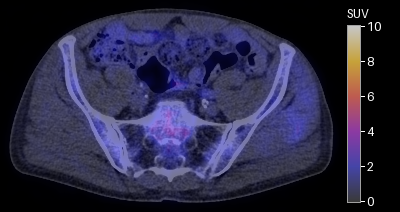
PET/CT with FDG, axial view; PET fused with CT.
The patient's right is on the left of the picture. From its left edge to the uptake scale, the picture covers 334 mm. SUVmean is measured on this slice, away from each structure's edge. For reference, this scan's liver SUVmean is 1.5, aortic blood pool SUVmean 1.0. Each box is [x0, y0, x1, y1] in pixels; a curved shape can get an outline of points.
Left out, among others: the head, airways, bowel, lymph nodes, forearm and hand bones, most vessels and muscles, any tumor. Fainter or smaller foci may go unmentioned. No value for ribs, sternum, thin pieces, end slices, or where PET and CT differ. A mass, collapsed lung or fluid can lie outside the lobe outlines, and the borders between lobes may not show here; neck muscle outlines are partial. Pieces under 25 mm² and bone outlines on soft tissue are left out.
Pelvic level.
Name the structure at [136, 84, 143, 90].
Right iliac artery.
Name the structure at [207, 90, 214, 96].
Left iliac artery.
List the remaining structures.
Right iliac vein: [130, 91, 143, 107]
Left gluteus minimus: outline 293,59 297,59 300,64 297,89 289,103 274,118 262,123 286,92; SUVmean about 1.1
Right gluteus medius: [32, 67, 97, 149]; SUVmean about 0.6
Right deep back muscles: [136, 171, 164, 189]; SUVmean about 0.7
Left gluteus maximus: outline 307,142 315,145 317,153 303,166 234,189 216,187 222,179 250,162 280,156; SUVmean about 0.4
Sacrum: [112, 101, 229, 181]; SUVmean about 1.5
Left deep back muscles: [176, 176, 197, 189]
Left gluteus medius: outline 304,71 311,74 315,85 315,120 311,129 252,158 241,158 245,145 295,101; SUVmean about 1.4
Left ilium: outline 281,44 294,48 285,92 258,122 228,169 212,175 213,161 229,136 230,124 249,116 269,95 281,60; SUVmean about 1.4
Right gluteus minimus: outline 55,54 61,59 64,86 83,118 76,116 56,92 52,81; SUVmean about 0.7
Left iliopsoas: [213, 54, 280, 116]; SUVmean about 0.6
Right gluteus maximus: [27, 127, 124, 189]; SUVmean about 0.5
Right ilium: outline 65,36 74,36 75,39 72,50 81,92 102,114 112,119 111,126 126,162 124,172 110,163 87,116 68,92 64,56 59,47 59,41; SUVmean about 1.5
Left iliac vein: [204, 102, 218, 115]
Right iliopsoas: [76, 56, 134, 113]; SUVmean about 0.6